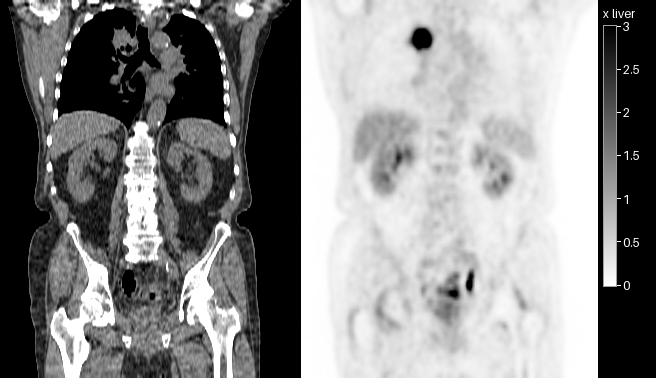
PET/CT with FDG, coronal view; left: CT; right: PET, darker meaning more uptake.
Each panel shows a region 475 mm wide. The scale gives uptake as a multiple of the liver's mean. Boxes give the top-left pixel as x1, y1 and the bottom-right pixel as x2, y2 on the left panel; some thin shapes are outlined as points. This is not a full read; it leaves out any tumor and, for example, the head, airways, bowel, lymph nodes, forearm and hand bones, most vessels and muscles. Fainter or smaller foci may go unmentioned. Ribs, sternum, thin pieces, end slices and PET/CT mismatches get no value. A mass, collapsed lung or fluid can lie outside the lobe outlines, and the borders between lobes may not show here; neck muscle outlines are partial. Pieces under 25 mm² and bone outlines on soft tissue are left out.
The plane lies in the back part of the trunk.
Anatomy and uptake:
Left kidney: x1=168 y1=144 x2=211 y2=202; mean uptake 1.1 times the liver's
Right kidney: x1=67 y1=137 x2=116 y2=202; mean uptake 1.1 times the liver's
Liver: x1=50 y1=109 x2=118 y2=158; mean uptake on this slice 1.1 times the whole liver's mean
Left lower lobe: x1=165 y1=78 x2=225 y2=127; mean uptake 0.3 times the liver's
Right lower lobe: x1=58 y1=66 x2=144 y2=127; mean uptake 0.4 times the liver's
Left upper lobe: x1=164 y1=16 x2=221 y2=90; mean uptake 0.3 times the liver's
Right upper lobe: x1=65 y1=9 x2=134 y2=68; mean uptake 0.3 times the liver's
Spleen: x1=176 y1=119 x2=230 y2=158; mean uptake 0.8 times the liver's
Left atrium: x1=154 y1=81 x2=160 y2=86
Aorta: x1=147 y1=100 x2=166 y2=127 and x1=152 y1=31 x2=168 y2=46; mean uptake 0.8 times the liver's
Left iliac vein: x1=157 y1=250 x2=177 y2=280
Right iliac vein: x1=120 y1=259 x2=123 y2=268
Pulmonary artery: x1=162 y1=50 x2=175 y2=68; mean uptake 0.8 times the liver's
Left gluteus medius: x1=222 y1=237 x2=243 y2=302; mean uptake 0.3 times the liver's
Right gluteus medius: x1=49 y1=234 x2=74 y2=311; mean uptake 0.3 times the liver's
Left gluteus minimus: x1=209 y1=256 x2=229 y2=305; mean uptake 0.4 times the liver's
Right gluteus minimus: x1=65 y1=256 x2=87 y2=308; mean uptake 0.5 times the liver's
Left psoas: x1=159 y1=175 x2=176 y2=240; mean uptake 0.3 times the liver's
Left iliopsoas: outline 212,231 213,243 204,258 198,261 194,268 184,271 181,268 183,256 186,253 200,253 206,246 209,234; mean uptake 0.3 times the liver's
Right psoas: x1=110 y1=175 x2=123 y2=246; mean uptake 0.3 times the liver's
Right iliopsoas: x1=85 y1=244 x2=106 y2=265; mean uptake 0.4 times the liver's
Left ilium and acetabulum: outline 219,222 224,222 225,225 228,225 229,236 226,236 221,246 218,247 206,275 208,286 211,287 213,293 210,299 207,299 206,296 199,296 195,302 185,305 183,321 180,321 178,312 181,305 184,278 190,269 193,269 194,266 198,265 198,262 205,258 213,246 215,228; mean uptake 0.4 times the liver's
Left inferior pubic (ischiopubic) ramus: x1=162 y1=334 x2=169 y2=346
Left acetabulum: x1=187 y1=316 x2=192 y2=324
Right ilium and acetabulum: outline 70,222 76,225 77,236 82,249 85,250 90,259 98,262 99,266 103,266 106,269 107,286 112,303 113,324 101,324 100,321 97,321 103,315 104,309 101,305 97,305 96,302 83,302 82,297 89,283 89,275 84,259 75,246 73,237 67,230 67,225; mean uptake 0.6 times the liver's
Right inferior pubic (ischiopubic) ramus and ischium: x1=122 y1=334 x2=130 y2=346
Left clavicle: x1=191 y1=0 x2=199 y2=5
Right clavicle: x1=90 y1=0 x2=97 y2=2
Left femur: x1=187 y1=294 x2=240 y2=377; mean uptake 0.2 times the liver's
Right femur: x1=50 y1=300 x2=102 y2=377; mean uptake 0.3 times the liver's
Left humerus: x1=236 y1=3 x2=252 y2=18
Right humerus: x1=30 y1=0 x2=60 y2=18; mean uptake 0.2 times the liver's
Right scapula: x1=44 y1=12 x2=59 y2=24 and x1=40 y1=78 x2=43 y2=96 and x1=72 y1=0 x2=78 y2=8
Vertebrae (parts of 9 levels): x1=139 y1=0 x2=160 y2=5 and x1=141 y1=3 x2=153 y2=11 and x1=131 y1=128 x2=150 y2=143 and x1=127 y1=144 x2=154 y2=158 and x1=126 y1=162 x2=155 y2=177 and x1=126 y1=181 x2=153 y2=196 and x1=128 y1=197 x2=155 y2=218 and x1=127 y1=219 x2=157 y2=236 and x1=124 y1=237 x2=161 y2=258; mean uptake 0.6 times the liver's
Right ribs: x1=102 y1=3 x2=112 y2=11 and x1=85 y1=16 x2=91 y2=21 and x1=74 y1=28 x2=78 y2=33 and x1=66 y1=44 x2=70 y2=49 and x1=61 y1=56 x2=66 y2=65 and x1=56 y1=72 x2=60 y2=80 and x1=55 y1=91 x2=59 y2=99 and x1=53 y1=109 x2=57 y2=121 and x1=47 y1=134 x2=50 y2=146 and x1=47 y1=162 x2=50 y2=171 and x1=51 y1=187 x2=55 y2=193
Left ribs: x1=184 y1=9 x2=194 y2=18 and x1=206 y1=25 x2=212 y2=30 and x1=215 y1=41 x2=219 y2=46 and x1=219 y1=53 x2=224 y2=58 and x1=221 y1=66 x2=225 y2=74 and x1=224 y1=81 x2=228 y2=90 and x1=224 y1=94 x2=229 y2=105 and x1=225 y1=112 x2=229 y2=124 and x1=230 y1=134 x2=235 y2=146 and x1=235 y1=166 x2=238 y2=174 and x1=230 y1=191 x2=234 y2=199
Increased uptake in or close to the right kidney lies at x1=95 y1=153 x2=100 y2=161; peak uptake 2.7 times the liver's mean.
Focal uptake in the right lung field, in or next to the right upper lobe, at x1=108 y1=28 x2=132 y2=52: peak over 3 x liver, where the scale ends.
There is increased uptake outside the named organs at x1=144 y1=287 x2=157 y2=299 (peak over 3 x liver, where the scale ends). Uptake is also increased at x1=165 y1=272 x2=172 y2=290 (peak over 3 x liver, where the scale ends).